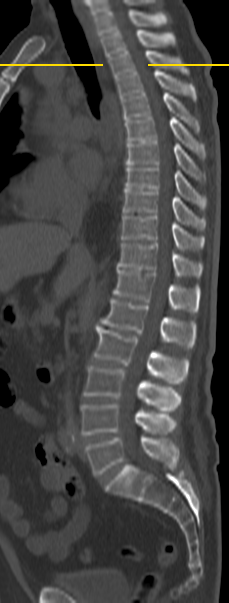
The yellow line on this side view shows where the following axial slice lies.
The line crosses the T3 vertebral body.
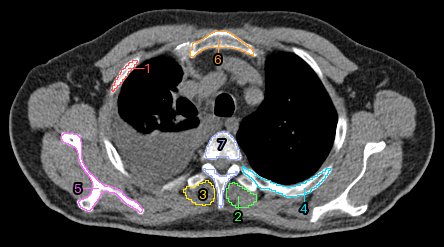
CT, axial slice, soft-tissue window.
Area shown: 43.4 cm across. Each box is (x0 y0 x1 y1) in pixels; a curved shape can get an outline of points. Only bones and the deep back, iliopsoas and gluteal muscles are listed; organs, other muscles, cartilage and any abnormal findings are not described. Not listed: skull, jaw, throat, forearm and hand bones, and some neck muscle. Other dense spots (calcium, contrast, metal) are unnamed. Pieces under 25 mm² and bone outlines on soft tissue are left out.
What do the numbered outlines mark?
1: right rib 2
2: left paraspinal muscles
3: right paraspinal muscles
4: left rib 4
5: right scapula
6: sternum
7: T3
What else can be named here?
Part of T4: (238 176 254 190) and (188 176 202 185) and (229 165 237 172) and (203 165 213 168)
Left rib 2: (295 49 321 76)
Left rib 3: (334 119 345 148)
Right rib 3: (105 142 127 175)
Left scapula: outline 370,142 383,142 384,147 367,157 362,175 347,194 350,204 365,206 365,209 359,214 332,209 313,220 315,207 339,196 360,174 364,149